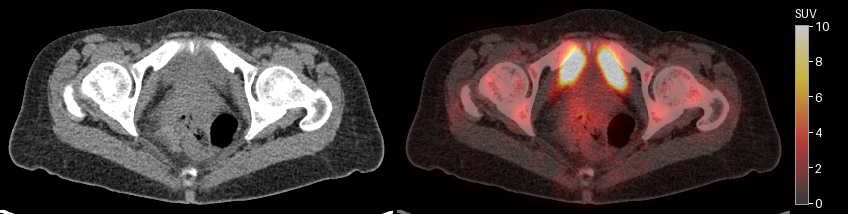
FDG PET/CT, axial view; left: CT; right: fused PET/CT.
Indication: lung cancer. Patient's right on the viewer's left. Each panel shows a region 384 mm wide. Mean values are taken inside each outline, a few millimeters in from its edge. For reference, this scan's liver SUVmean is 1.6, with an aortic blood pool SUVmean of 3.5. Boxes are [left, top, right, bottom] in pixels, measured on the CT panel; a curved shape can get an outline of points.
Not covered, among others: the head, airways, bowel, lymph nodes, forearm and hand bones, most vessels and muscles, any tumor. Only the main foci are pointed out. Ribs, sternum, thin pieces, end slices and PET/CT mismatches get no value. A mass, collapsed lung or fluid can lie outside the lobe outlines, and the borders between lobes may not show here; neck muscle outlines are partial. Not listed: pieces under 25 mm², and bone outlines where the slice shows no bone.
Pelvic level.
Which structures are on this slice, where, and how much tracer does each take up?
[{"structure": "urinary bladder", "location": "[164, 51, 223, 81]", "uptake": "peak over SUV 10, where the scale ends"}, {"structure": "left iliac or femoral artery", "location": "[263, 46, 271, 53]"}, {"structure": "right iliac or femoral artery", "location": "[123, 41, 130, 50]"}, {"structure": "left iliac or femoral vein", "location": "[252, 47, 262, 57]"}, {"structure": "right iliac or femoral vein", "location": "[131, 43, 140, 53]"}, {"structure": "left gluteus maximus", "location": "outline 323,131 330,132 330,140 310,153 277,160 223,182 207,180 218,163 252,144", "uptake": "SUVmean about 0.7"}, {"structure": "right gluteus maximus", "location": "outline 57,117 125,141 153,155 165,166 170,180 158,182 122,163 66,142 55,131", "uptake": "SUVmean about 0.5"}, {"structure": "right gluteus medius", "location": "[49, 75, 66, 113]", "uptake": "SUVmean about 0.7"}, {"structure": "left iliopsoas", "location": "[272, 49, 302, 73]", "uptake": "SUVmean about 0.8"}, {"structure": "right iliopsoas", "location": "[97, 43, 123, 57]", "uptake": "SUVmean about 0.8"}, {"structure": "left hip bone", "location": "outline 209,41 222,44 232,54 256,67 251,93 283,111 282,116 267,123 250,139 246,139 246,135 251,128 252,114 244,90 243,72 237,66 233,71 227,70 204,45", "uptake": "SUVmean about 2.7"}, {"structure": "right hip bone", "location": "outline 171,40 190,43 190,46 184,46 157,70 153,66 145,69 133,111 136,134 129,133 101,106 117,103 129,92 131,94 135,88 132,64", "uptake": "SUVmean about 2.8"}, {"structure": "left femur", "location": "[256, 65, 331, 130]", "uptake": "SUVmean about 1.8"}, {"structure": "right femur", "location": "[78, 61, 131, 107] and [63, 85, 82, 117]", "uptake": "SUVmean about 2.0"}]
On PET there is increased uptake at [159, 44, 190, 89] and [199, 44, 231, 92], in or next to the urinary bladder (brightest of these: peak over SUV 10, where the scale ends).
There is increased uptake at [181, 112, 188, 119] (peak SUV 4.4 in this picture).